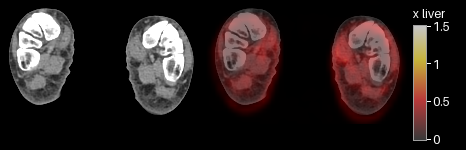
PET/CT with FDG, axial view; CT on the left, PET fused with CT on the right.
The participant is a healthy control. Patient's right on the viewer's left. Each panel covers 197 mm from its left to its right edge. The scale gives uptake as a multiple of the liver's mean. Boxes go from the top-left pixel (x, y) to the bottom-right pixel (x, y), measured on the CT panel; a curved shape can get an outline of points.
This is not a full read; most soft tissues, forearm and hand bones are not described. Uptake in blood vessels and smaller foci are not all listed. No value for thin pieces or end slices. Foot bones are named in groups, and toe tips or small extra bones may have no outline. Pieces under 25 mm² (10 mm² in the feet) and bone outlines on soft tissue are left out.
The slice passes through the ankles or feet.
Left tarsal bones (143, 21) to (183, 81): mean uptake 0.2 times the liver's. Right tarsal bones (17, 12) to (59, 72): mean uptake 0.1 times the liver's.